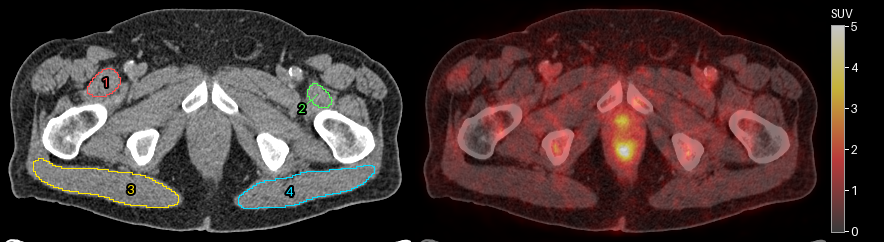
PET/CT with FDG, axial slice; left: CT; right: fused PET/CT.
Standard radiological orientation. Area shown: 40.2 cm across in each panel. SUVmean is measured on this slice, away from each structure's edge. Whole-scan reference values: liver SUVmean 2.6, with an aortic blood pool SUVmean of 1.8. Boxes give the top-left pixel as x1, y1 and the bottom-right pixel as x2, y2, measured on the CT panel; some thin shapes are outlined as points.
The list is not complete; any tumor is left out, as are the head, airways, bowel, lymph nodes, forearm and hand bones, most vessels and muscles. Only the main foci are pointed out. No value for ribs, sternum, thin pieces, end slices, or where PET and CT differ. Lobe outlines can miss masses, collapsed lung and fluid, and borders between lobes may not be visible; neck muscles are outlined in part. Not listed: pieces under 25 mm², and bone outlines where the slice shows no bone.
Pelvic level.
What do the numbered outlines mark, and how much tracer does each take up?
1: right iliopsoas, SUVmean 0.5
2: left iliopsoas, SUVmean 0.7
3: right gluteus maximus, SUVmean 0.6
4: left gluteus maximus, SUVmean 0.6
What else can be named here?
Left femoral artery: x1=290 y1=68 x2=300 y2=76
Right femoral artery: x1=124 y1=61 x2=134 y2=71
Left ischium: x1=256 y1=134 x2=288 y2=170; SUVmean 1.3
Left pubic bone: x1=212 y1=81 x2=237 y2=116; SUVmean 1.7
Right ischium: x1=127 y1=129 x2=158 y2=165; SUVmean 1.6
Right pubic bone: x1=183 y1=81 x2=206 y2=113; SUVmean 1.4
Left femur: x1=314 y1=110 x2=373 y2=163; SUVmean 0.7
Right femur: x1=42 y1=104 x2=107 y2=158; SUVmean 0.7
There is also increased uptake at x1=204 y1=145 x2=214 y2=156 (peak above SUV 5, the top of the scale), outside the named organs.